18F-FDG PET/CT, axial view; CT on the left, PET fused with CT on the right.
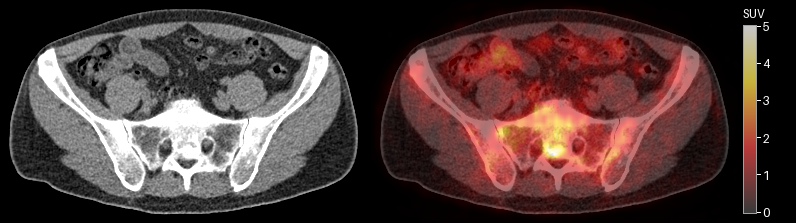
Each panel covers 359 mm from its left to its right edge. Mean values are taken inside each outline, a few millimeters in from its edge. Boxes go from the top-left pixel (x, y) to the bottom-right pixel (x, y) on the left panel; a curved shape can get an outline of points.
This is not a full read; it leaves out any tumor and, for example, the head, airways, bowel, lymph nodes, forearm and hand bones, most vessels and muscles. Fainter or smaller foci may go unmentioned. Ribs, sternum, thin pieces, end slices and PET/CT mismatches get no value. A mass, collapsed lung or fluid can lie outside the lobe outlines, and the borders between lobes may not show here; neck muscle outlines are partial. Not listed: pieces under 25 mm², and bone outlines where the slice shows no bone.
Pelvis.
Outlined structures:
Left iliac artery: (221, 77) to (231, 84)
Right iliac artery: (138, 79) to (146, 87)
Left iliac vein: (215, 94) to (229, 110)
Right iliac vein: (141, 88) to (151, 102)
Left deep back muscles: (193, 174) to (226, 196); SUVmean 0.8
Right deep back muscles: (147, 173) to (181, 195); SUVmean 0.8
Left gluteus maximus: (255, 159) to (303, 188); SUVmean 0.6
Right gluteus maximus: (59, 154) to (118, 192); SUVmean 0.8
Left gluteus medius: (264, 77) to (338, 162); SUVmean 0.6
Right gluteus medius: (30, 86) to (108, 162); SUVmean 0.7
Left iliopsoas: (227, 63) to (306, 115); SUVmean 0.9
Right iliopsoas: (69, 76) to (140, 118); SUVmean 0.9
Left ilium: outline (313, 45) (327, 53) (327, 67) (321, 81) (315, 92) (273, 131) (252, 181) (244, 189) (234, 190) (231, 168) (243, 146) (248, 121) (269, 118) (296, 95) (305, 81); SUVmean 1.4
Right ilium: outline (48, 48) (53, 48) (58, 69) (73, 95) (99, 118) (123, 124) (127, 144) (144, 171) (138, 189) (124, 186) (93, 125) (45, 83) (39, 72) (38, 58); SUVmean 1.4
Sacrum: (124, 101) to (245, 189); SUVmean 2.2 away from the focus
A focus of increased uptake lies in the sacrum, at (175, 146) to (189, 155); peak above SUV 5, the top of the scale.